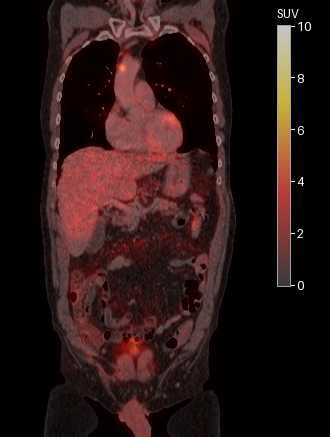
PET/CT with FDG, coronal slice; PET fused with CT.
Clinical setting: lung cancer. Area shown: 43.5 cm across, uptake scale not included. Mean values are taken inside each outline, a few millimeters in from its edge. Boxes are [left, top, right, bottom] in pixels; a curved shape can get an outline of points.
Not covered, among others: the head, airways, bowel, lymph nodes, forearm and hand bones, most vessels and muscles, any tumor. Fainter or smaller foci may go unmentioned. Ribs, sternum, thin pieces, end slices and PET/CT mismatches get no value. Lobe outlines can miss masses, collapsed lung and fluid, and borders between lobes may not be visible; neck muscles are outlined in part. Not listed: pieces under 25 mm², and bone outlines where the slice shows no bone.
The plane lies in the front part of the trunk.
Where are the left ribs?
At [162, 24, 176, 33] and [187, 38, 194, 44] and [203, 54, 208, 61] and [209, 71, 213, 80] and [211, 94, 215, 102] and [213, 114, 217, 123] and [216, 135, 220, 145] and [218, 159, 220, 166] and [217, 176, 220, 183].
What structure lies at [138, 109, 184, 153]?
Myocardium, SUVmean 2.2.
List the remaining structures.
Left upper lobe: [142, 34, 211, 123]; SUVmean 0.4
Aorta: [113, 58, 140, 119]; SUVmean 1.9 away from the focus
Stomach: [162, 156, 189, 196]; SUVmean 1.7
Gallbladder: [85, 218, 105, 252]; SUVmean 0.8
Left lower lobe: [179, 114, 217, 170]; SUVmean 0.2
Pancreas: [150, 197, 176, 215] and [120, 206, 145, 226]; SUVmean 1.5
Left ventricle: [149, 114, 178, 147]; SUVmean 2.0
Left clavicle: [149, 17, 159, 29]; SUVmean 0.9
Right ventricle: [120, 120, 147, 151]; SUVmean 1.7
Right lower lobe: [57, 107, 109, 168]; SUVmean 0.2
Right atrium: [102, 103, 126, 145]; SUVmean 1.7
Pulmonary artery: [134, 81, 153, 108]; SUVmean 1.9
Right upper lobe: [61, 39, 119, 100]; SUVmean 0.3
Sternum: [124, 24, 151, 37]
Right ribs: [95, 30, 111, 40] and [82, 41, 88, 48] and [66, 56, 70, 65] and [59, 73, 64, 82] and [56, 92, 60, 100] and [56, 114, 59, 123] and [54, 139, 58, 147] and [52, 161, 55, 168] and [52, 180, 54, 185]
Portal and splenic vein: outline 110,199 115,199 120,203 133,206 138,210 138,215 124,211 115,205 109,205 108,203 99,207 99,204 105,203 and [142, 208, 150, 213]; SUVmean 2.1
Right clavicle: [109, 17, 124, 37]; SUVmean 1.2
Liver: [57, 154, 168, 256]; SUVmean 2.5
Right middle lobe: [61, 96, 112, 130]; SUVmean 0.5
There is a focus of increased uptake in the aorta (peak SUV 5.8 in this picture), at [119, 66, 124, 70].
There is also increased uptake at [129, 343, 136, 348] (peak SUV 5.0 in this picture).